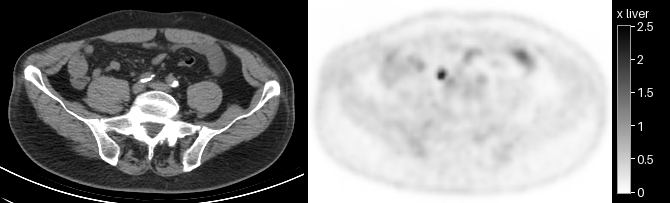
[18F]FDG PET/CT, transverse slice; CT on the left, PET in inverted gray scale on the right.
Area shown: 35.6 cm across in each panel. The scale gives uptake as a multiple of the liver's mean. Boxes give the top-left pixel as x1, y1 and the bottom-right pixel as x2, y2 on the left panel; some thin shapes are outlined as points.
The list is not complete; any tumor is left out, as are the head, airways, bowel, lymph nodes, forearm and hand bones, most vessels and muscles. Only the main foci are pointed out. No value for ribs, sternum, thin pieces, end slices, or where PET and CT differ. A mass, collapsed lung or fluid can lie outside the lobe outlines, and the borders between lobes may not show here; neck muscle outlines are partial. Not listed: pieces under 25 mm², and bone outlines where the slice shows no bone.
Pelvis.
Anatomy and uptake:
- Left common iliac artery: x1=165 y1=75 x2=178 y2=87
- Right common iliac artery: x1=140 y1=72 x2=154 y2=82
- Left common iliac vein: x1=150 y1=82 x2=170 y2=91
- Right common iliac vein: x1=132 y1=82 x2=143 y2=93
- Left deep back muscles: x1=155 y1=149 x2=179 y2=174; mean uptake 0.2 times the liver's
- Right deep back muscles: x1=120 y1=143 x2=145 y2=173; mean uptake 0.3 times the liver's
- Right gluteus maximus: x1=74 y1=149 x2=93 y2=157
- Left gluteus medius: outline 271,100 275,101 275,110 261,131 214,157 205,156 208,145 216,137 255,115; mean uptake 0.2 times the liver's
- Right gluteus medius: outline 29,86 34,87 88,130 94,137 95,147 88,148 49,125 33,105 27,91; mean uptake 0.3 times the liver's
- Left psoas: x1=186 y1=82 x2=219 y2=113; mean uptake 0.3 times the liver's
- Left iliacus: outline 258,90 260,90 260,96 252,107 222,125 213,127 208,124 232,107 246,107
- Right psoas: x1=87 y1=78 x2=128 y2=111; mean uptake 0.4 times the liver's
- Right iliacus: x1=64 y1=101 x2=97 y2=117
- Left ilium: outline 270,81 277,83 278,94 269,98 250,115 213,135 202,150 199,164 190,170 184,170 184,155 201,130 220,130 237,117 250,112 260,101 264,87; mean uptake 0.4 times the liver's
- Right ilium: outline 29,66 39,71 45,87 74,113 89,120 98,120 106,135 118,147 114,165 102,158 97,140 85,122 72,115 57,100 26,78 25,69; mean uptake 0.6 times the liver's
- Sacrum: outline 134,107 145,114 169,118 174,122 184,122 199,128 174,140 169,140 166,136 154,145 149,155 149,146 144,140 136,138 132,133 105,130 100,122 103,119 123,116; mean uptake 0.5 times the liver's
- Vertebra: x1=135 y1=92 x2=178 y2=115; mean uptake 0.5 times the liver's